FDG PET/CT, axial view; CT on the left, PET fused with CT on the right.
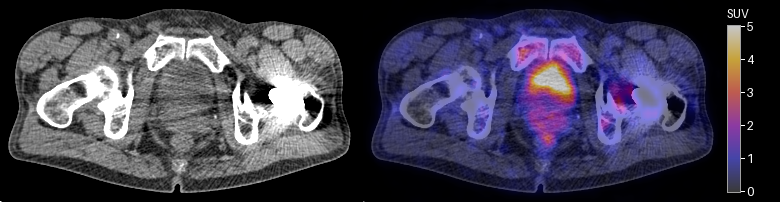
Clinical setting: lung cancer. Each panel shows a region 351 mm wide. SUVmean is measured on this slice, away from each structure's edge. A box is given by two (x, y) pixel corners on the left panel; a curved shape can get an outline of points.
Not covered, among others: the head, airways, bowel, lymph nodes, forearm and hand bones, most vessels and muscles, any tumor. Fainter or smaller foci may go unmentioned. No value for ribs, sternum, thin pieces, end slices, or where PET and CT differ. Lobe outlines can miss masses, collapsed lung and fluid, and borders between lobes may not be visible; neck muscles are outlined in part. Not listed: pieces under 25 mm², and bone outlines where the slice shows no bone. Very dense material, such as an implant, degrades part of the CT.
Pelvis.
The bladder is at (161, 62)-(210, 104), peak above the display maximum of SUV 5. Left femoral artery at (249, 36)-(257, 46). The right femoral artery is at (109, 29)-(119, 40). Left femoral vein at (237, 38)-(248, 52). The right femoral vein is at (118, 33)-(129, 44). Left gluteus maximus, outline (326, 129) (337, 133) (337, 141) (314, 154) (280, 158) (254, 171) (237, 174) (200, 177) (195, 172) (198, 162) (203, 159) (245, 155) (284, 139) (313, 135), mean SUV 0.4. The right gluteus maximus is at outline (35, 125) (151, 159) (159, 166) (160, 172) (156, 177) (141, 177) (85, 158) (35, 151) (24, 140) (30, 127), mean SUV 0.4. Left iliopsoas muscle, (260, 45)-(282, 66), mean SUV 0.7. The right iliopsoas muscle is at (70, 39)-(109, 66), mean SUV 0.5. Left pelvic bone, (232, 89)-(263, 144), mean SUV 1.1. Left pubis (187, 38)-(228, 72): mean SUV 1.7. Right acetabulum and ischium (100, 85)-(132, 138): mean SUV 0.9. Right pubis, (144, 35)-(183, 71), mean SUV 2.0. Coccyx or lowest sacrum at (178, 162)-(183, 169). Left femur, (268, 82)-(322, 130), mean SUV 0.5. The right femur is at (37, 65)-(117, 127), mean SUV 0.5.